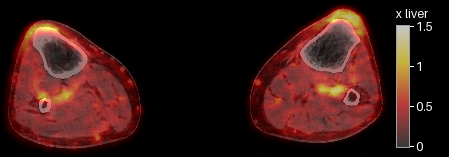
PET/CT with FDG, axial slice; PET fused with CT.
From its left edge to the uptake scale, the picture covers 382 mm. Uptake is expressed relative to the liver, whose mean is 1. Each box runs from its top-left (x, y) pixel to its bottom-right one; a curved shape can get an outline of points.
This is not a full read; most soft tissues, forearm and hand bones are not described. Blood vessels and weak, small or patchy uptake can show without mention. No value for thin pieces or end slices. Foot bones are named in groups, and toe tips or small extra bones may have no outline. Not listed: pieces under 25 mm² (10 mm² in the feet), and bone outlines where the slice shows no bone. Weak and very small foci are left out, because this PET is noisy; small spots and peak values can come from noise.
Lower legs.
On this slice:
- Left fibula: (344, 87) to (360, 105)
- Right fibula: (38, 98) to (51, 111)
- Left tibia: (301, 18) to (360, 72); mean uptake 0.1 times the liver's
- Right tibia: (32, 26) to (86, 79); mean uptake 0.1 times the liver's